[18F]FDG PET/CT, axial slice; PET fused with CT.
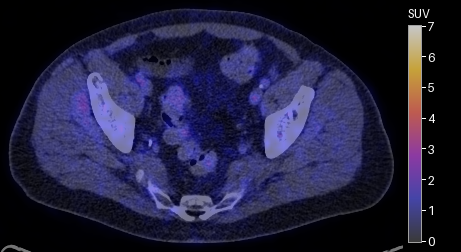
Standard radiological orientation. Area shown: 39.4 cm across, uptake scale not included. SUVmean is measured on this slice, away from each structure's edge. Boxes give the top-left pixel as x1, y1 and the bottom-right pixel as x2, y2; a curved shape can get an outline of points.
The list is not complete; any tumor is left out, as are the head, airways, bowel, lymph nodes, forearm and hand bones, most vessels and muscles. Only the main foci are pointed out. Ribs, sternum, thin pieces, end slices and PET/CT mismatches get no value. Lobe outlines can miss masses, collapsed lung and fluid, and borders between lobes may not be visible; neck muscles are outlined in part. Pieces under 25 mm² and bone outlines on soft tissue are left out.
The slice passes through the pelvis.
Left external iliac artery at x1=259 y1=78 x2=269 y2=87. Right external iliac artery at x1=136 y1=73 x2=143 y2=81. Left external iliac vein: x1=250 y1=87 x2=263 y2=104. Right external iliac vein: x1=141 y1=79 x2=152 y2=95. The left gluteus maximus is at outline 353,159 352,177 340,186 282,201 255,214 239,215 236,212 242,202 263,192 282,176, SUVmean about 0.7. The right gluteus maximus is at outline 40,147 53,153 76,156 104,168 144,193 152,202 153,211 144,214 106,195 65,183 40,163, SUVmean about 0.7. Left gluteus medius, x1=287 y1=84 x2=360 y2=167, SUVmean about 0.8. The right gluteus medius is at x1=36 y1=75 x2=113 y2=163, SUVmean about 0.8. Left gluteus minimus, outline 322,85 329,87 323,123 309,143 296,147, SUVmean about 1.1. Right gluteus minimus x1=70 y1=68 x2=106 y2=141: SUVmean about 1.4. Left iliopsoas, x1=261 y1=62 x2=317 y2=112, SUVmean about 0.8. Right iliopsoas x1=90 y1=55 x2=141 y2=112: SUVmean about 0.8. Left ilium x1=265 y1=85 x2=313 y2=157: SUVmean about 1.1. Right ilium x1=88 y1=73 x2=133 y2=152 and x1=137 y1=170 x2=143 y2=178: SUVmean about 1.2. Sacrum outline 148,182 161,190 176,207 184,196 207,196 216,205 228,193 241,192 241,195 232,207 214,212 207,218 199,217 202,212 198,209 190,209 187,214 192,218 185,220 167,207 157,207: SUVmean about 0.6.